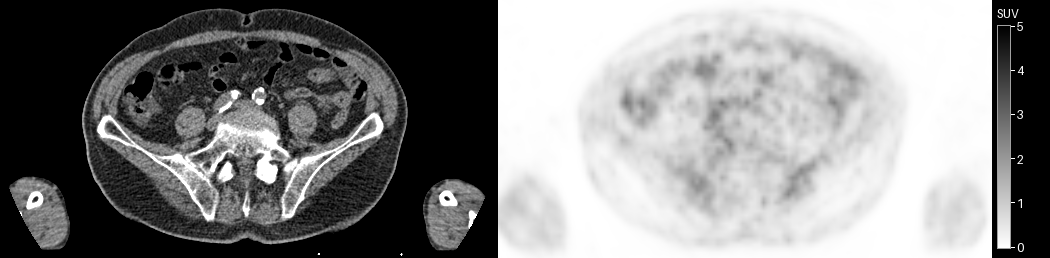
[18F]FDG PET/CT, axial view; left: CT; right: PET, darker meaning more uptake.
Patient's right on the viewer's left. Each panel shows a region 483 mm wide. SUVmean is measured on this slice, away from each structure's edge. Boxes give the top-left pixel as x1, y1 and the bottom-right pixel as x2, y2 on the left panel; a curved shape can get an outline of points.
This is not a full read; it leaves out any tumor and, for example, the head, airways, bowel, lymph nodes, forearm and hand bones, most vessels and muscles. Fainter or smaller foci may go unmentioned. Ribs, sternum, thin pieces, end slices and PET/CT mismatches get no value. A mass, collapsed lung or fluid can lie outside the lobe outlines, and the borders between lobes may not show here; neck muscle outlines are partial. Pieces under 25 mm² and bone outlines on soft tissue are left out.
Pelvic level.
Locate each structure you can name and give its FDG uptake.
The left common iliac artery is at x1=251 y1=88 x2=266 y2=104. Right iliac artery at x1=213 y1=90 x2=238 y2=112. Left iliac vein: x1=237 y1=99 x2=256 y2=111. Right iliac vein: x1=207 y1=115 x2=220 y2=131. Left deep back muscles x1=253 y1=189 x2=276 y2=223: SUVmean about 0.8. The right deep back muscles are at x1=219 y1=184 x2=241 y2=220, SUVmean about 1.0. The right gluteus maximus is at x1=157 y1=189 x2=190 y2=215, SUVmean about 0.6. Left gluteus medius, outline 368,139 372,144 361,157 345,167 321,191 310,191 311,184 325,165 348,148, SUVmean about 0.6. Right gluteus medius outline 111,141 130,148 166,170 181,182 183,189 173,191 148,177 114,151 108,143: SUVmean about 0.6. Left psoas x1=288 y1=105 x2=315 y2=137: SUVmean about 1.0. Left iliacus: x1=310 y1=138 x2=344 y2=154. The right psoas is at x1=176 y1=108 x2=204 y2=138, SUVmean about 0.7. Right iliacus at outline 134,136 138,136 145,141 170,145 178,149 170,154 153,151 149,147 140,144. Left ilium outline 373,112 380,116 381,131 347,147 322,164 307,184 303,200 296,205 292,217 282,217 282,195 297,164 307,156 320,155 343,144: SUVmean about 1.4. Right ilium, outline 105,115 110,115 137,144 159,156 181,155 200,172 218,196 212,220 204,217 187,187 166,166 136,147 115,138 102,137 97,127, SUVmean about 1.4. Sacrum, x1=185 y1=123 x2=296 y2=179 and x1=220 y1=164 x2=232 y2=181, SUVmean about 1.3.